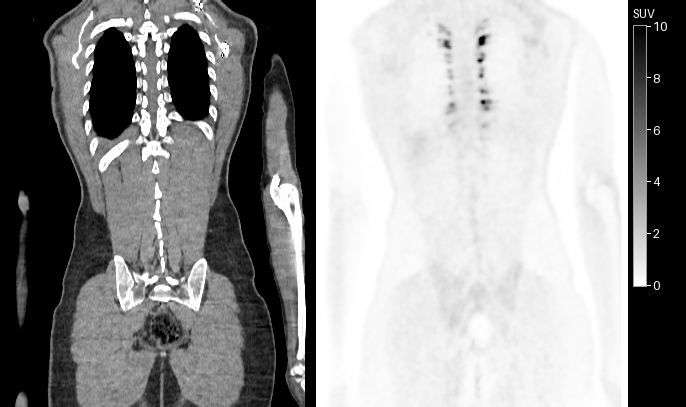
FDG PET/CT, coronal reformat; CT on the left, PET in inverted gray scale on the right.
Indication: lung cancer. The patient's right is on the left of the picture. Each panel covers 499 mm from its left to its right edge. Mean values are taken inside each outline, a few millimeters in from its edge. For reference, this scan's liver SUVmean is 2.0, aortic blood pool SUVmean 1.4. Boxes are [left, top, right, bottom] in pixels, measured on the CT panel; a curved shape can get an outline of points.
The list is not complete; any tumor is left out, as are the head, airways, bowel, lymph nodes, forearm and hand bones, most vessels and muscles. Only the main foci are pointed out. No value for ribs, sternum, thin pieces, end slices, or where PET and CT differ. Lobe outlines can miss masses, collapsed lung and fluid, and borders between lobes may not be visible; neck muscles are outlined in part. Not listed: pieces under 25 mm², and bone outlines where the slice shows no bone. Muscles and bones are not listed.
The plane lies in the back part of the trunk.
Structures:
- Left lower lobe: [167, 32, 209, 120]; SUVmean 0.5, well below the liver
- Right lower lobe: [89, 42, 135, 136]; SUVmean 0.5 outside the foci, well below the liver
- Left upper lobe: [178, 25, 194, 32]
- Right upper lobe: [94, 28, 125, 55]
A focus of increased uptake lies in the chest, left of the midline, next to the left lower lobe and the spine, at [160, 35, 173, 48]; peak above SUV 10, the top of the scale. Focal uptake in the chest, left of the midline, next to the left lower lobe and the spine, at [163, 98, 175, 110]: peak above SUV 10, the top of the scale. There is a focus of increased uptake in the chest, left of the midline, next to the left lower lobe and a left rib (peak above SUV 10, the top of the scale), at [160, 53, 168, 62]. A focus of increased uptake lies in the chest, right of the midline, next to the right lower lobe and a right rib, at [126, 40, 134, 48]; peak SUV 7.8 in this picture. Focal uptake in the chest, left of the midline, next to the left lower lobe and a left rib, at [162, 68, 167, 76]: peak SUV 6.9 in this picture. Focal uptake in the chest, left of the midline, next to the left lower lobe and a left rib, at [163, 88, 171, 94]: peak SUV 5.9 in this picture.